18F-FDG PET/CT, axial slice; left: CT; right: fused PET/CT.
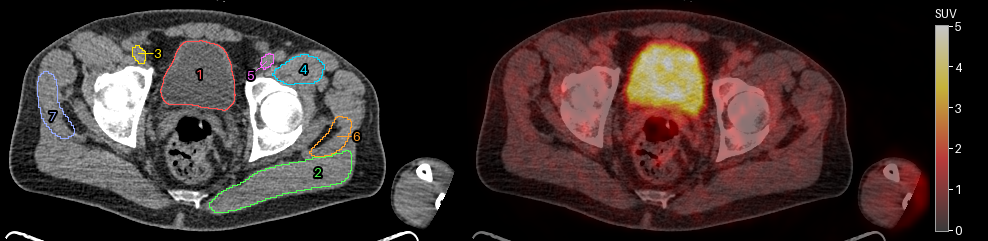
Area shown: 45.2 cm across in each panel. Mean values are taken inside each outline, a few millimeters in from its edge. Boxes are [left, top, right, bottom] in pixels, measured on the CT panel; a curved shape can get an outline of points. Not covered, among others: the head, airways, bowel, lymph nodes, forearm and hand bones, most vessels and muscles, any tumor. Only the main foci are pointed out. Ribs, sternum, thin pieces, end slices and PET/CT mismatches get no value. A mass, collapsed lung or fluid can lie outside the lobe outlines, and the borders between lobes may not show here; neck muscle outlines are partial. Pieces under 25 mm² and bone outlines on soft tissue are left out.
The slice passes through the pelvis.
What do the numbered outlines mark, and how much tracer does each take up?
1: bladder, peak above the display maximum of SUV 5
2: left gluteus maximus, mean SUV 0.6
3: right external iliac or femoral vein
4: left iliopsoas muscle, mean SUV 0.6
5: left external iliac or femoral vein
6: left gluteus medius, mean SUV 0.7
7: right gluteus medius, mean SUV 0.7
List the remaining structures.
Left external iliac or femoral artery: [274, 50, 285, 61]
Right external iliac or femoral artery: [121, 39, 131, 50]
Right gluteus maximus: [40, 134, 164, 207]; mean SUV 0.5
Left gluteus minimus: outline 331,99 333,107 327,123 310,143 303,146 303,136; mean SUV 0.7
Right gluteus minimus: outline 68,71 73,74 74,90 90,110 97,130 89,129 66,100 63,81; mean SUV 0.6
Right iliopsoas muscle: [77, 36, 127, 67]; mean SUV 0.7
Left iliac bone and acetabulum: [245, 77, 301, 161]; mean SUV 1.0
Right iliac bone and acetabulum: [94, 67, 153, 147]; mean SUV 0.8
Coccyx or lowest sacrum: [172, 190, 202, 206]
Left femur: [260, 92, 303, 132]; mean SUV 0.6
Right femur: [102, 86, 125, 108]